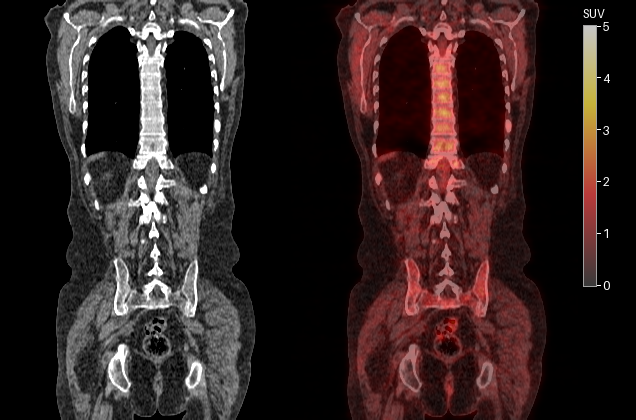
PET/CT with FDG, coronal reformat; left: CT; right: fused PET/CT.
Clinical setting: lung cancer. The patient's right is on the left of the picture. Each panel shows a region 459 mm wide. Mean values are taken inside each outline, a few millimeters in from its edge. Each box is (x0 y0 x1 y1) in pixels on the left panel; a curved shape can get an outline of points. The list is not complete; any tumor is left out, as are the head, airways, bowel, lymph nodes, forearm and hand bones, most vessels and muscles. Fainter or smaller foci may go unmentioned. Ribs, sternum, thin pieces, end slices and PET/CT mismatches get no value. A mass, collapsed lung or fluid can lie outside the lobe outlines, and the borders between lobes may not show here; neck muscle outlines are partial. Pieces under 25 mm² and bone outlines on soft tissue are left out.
The plane lies in the back part of the trunk.
Outlined structures:
Liver: (89 152 103 160)
Left lower lobe: (164 51 212 155); SUVmean about 0.5
Right lower lobe: (85 62 139 156); SUVmean about 0.4
Left upper lobe: (166 32 205 53); SUVmean about 0.5
Right upper lobe: (88 26 135 78); SUVmean about 0.5
Left deep back muscles: (161 201 198 271) and (155 0 174 25); SUVmean about 0.8
Right deep back muscles: (117 225 148 273) and (128 2 148 25); SUVmean about 0.7
Left gluteus maximus: (204 281 238 406); SUVmean about 0.8
Right gluteus maximus: (67 287 98 361) and (69 371 88 415); SUVmean about 0.8
Right gluteus medius: (97 262 115 323); SUVmean about 0.7
Left ilium: (182 259 196 316); SUVmean about 1.6
Left ischium: (185 360 201 389); SUVmean about 0.6
Right hip bone: (108 343 129 393); SUVmean about 0.7
Right ilium: (113 257 128 314); SUVmean about 1.4
Sacrum: (126 279 187 314); SUVmean about 1.4
Left scapula: outline 230,9 232,9 232,14 229,20 227,20 225,22 225,23 224,23 223,25 221,26 220,28 220,36 221,37 221,40 223,41 224,43 224,53 225,54 225,65 224,66 224,76 223,77 223,85 221,89 220,87 220,84 222,80 222,75 223,74 223,71 224,70 224,60 222,59 223,57 223,54 222,53 222,51 224,47 222,46 222,41 220,40 219,38 218,38 218,26 217,25 215,25 214,23 210,23 209,21 206,21 205,23 202,23 201,21 198,20 197,17 199,17 199,18 201,19 202,21 213,21 214,22 221,22 225,20
Right scapula: outline 64,13 67,13 68,20 74,26 94,22 91,25 82,25 79,28 78,42 72,49 70,66 74,101 73,111 69,110 71,95 69,56 78,34 74,26 65,20
Vertebrae (parts of 17 levels): (151 0 155 5) and (149 11 154 20) and (169 19 172 23) and (142 22 160 31) and (136 32 147 38) and (154 32 165 38) and (141 45 161 61) and (140 62 159 76) and (140 77 160 89) and (140 90 161 104) and (140 105 163 119) and (140 120 164 134) and (140 137 165 153) and (136 156 165 168) and (156 174 173 188) and (138 176 144 186) and (155 191 159 201) and outline 141,191 144,205 153,201 158,208 160,216 158,220 155,220 154,212 152,211 148,222 144,222 142,206 129,205 130,199 135,201 140,196 and (160 191 167 203) and (145 195 147 201) and (138 216 142 226) and (163 216 165 222) and (149 221 158 237) and (140 240 143 243) and (150 244 159 260) and (146 262 162 275); SUVmean about 2.0
Right ribs: (103 17 121 27) and (129 26 135 35) and (89 37 94 46) and (136 41 141 51) and (83 56 88 65) and (138 56 140 66) and (81 71 86 81) and (82 86 86 95) and (83 101 86 111) and (82 122 86 132) and (81 144 84 156) and (133 161 138 168) and (84 174 87 185) and (94 201 97 209)
Left ribs: (179 19 198 29) and (166 30 173 36) and (204 39 210 48) and (161 43 165 51) and (209 54 213 65) and (161 56 162 65) and (211 71 215 81) and (213 86 217 95) and (214 103 218 111) and (214 120 219 132) and (213 139 217 151) and (166 161 172 168) and (211 163 214 171) and (201 186 206 192)